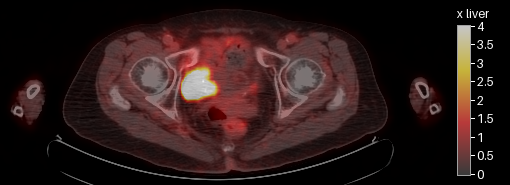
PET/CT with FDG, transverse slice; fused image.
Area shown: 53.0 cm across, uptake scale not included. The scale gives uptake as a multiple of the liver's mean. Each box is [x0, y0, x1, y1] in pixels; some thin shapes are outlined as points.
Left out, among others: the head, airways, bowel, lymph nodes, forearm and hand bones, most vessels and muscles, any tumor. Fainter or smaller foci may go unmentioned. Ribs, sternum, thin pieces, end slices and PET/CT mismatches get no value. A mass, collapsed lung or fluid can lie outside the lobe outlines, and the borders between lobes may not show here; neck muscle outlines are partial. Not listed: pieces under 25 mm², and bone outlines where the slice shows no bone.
Pelvic level.
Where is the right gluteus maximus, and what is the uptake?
Outline 109,108 142,117 161,128 185,136 207,148 212,153 212,158 201,160 135,136 111,118 107,112; mean uptake 0.3 times the liver's.
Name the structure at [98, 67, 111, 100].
Right gluteus medius.
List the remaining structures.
Left femur: [286, 58, 325, 95] and [330, 88, 344, 108]; mean uptake 0.1 times the liver's
Right femur: [128, 56, 168, 95] and [111, 86, 127, 108]; mean uptake 0.2 times the liver's
Left acetabulum, superior pubic ramus and ischium: outline 259,48 289,58 290,65 280,73 281,82 285,87 289,86 307,97 284,117 277,115 279,100 273,70 258,61; mean uptake 0.4 times the liver's
Right acetabulum, superior pubic ramus and ischium: outline 193,48 198,49 197,60 180,73 175,98 177,116 174,119 146,97 172,83 174,72 164,58; mean uptake 0.6 times the liver's
Urinary bladder: outline 213,47 209,55 214,67 226,74 234,69 244,73 248,81 247,90 240,92 224,89 218,86 216,78 204,79 197,76 208,49; peak over 4 x liver, where the scale ends
Left iliopsoas: [291, 38, 319, 56]; mean uptake 0.3 times the liver's
Left femoral vein: [277, 40, 286, 49]
Right external iliac or femoral artery: [163, 35, 171, 44]
Left gluteus maximus: outline 350,106 353,109 349,117 329,131 255,158 244,155 248,146 282,128; mean uptake 0.3 times the liver's
Left femoral artery: [286, 33, 296, 44]
Right iliopsoas: [134, 37, 162, 53]; mean uptake 0.5 times the liver's
Right femoral vein: [170, 42, 179, 50]
Increased uptake in or close to the urinary bladder lies at [181, 67, 217, 100]; peak over 4 x liver, where the scale ends.